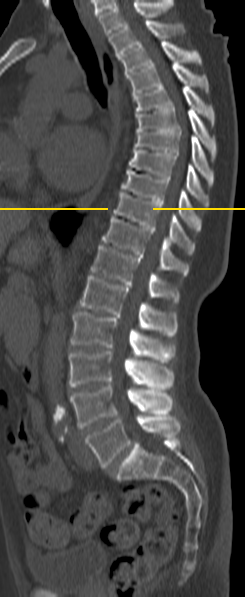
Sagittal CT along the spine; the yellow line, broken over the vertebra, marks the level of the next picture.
The line crosses the T10 vertebral body.
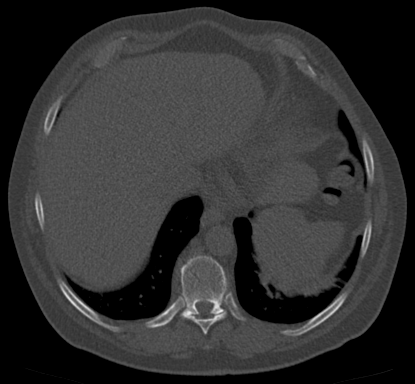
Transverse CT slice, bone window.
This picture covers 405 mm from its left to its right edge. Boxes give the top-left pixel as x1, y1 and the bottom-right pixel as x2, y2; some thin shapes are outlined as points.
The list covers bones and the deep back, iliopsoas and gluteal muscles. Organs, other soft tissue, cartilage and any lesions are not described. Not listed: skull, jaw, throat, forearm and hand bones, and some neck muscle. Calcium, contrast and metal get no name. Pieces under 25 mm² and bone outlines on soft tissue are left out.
| Structure | Location |
|---|---|
| part of T9 | x1=191 y1=313 x2=224 y2=334 |
| T10 vertebra | x1=180 y1=255 x2=225 y2=317 |
| left 7th rib | x1=363 y1=138 x2=373 y2=180 |
| left 8th rib | x1=362 y1=219 x2=371 y2=254 |
| left 9th rib | outline 345,292 347,295 341,305 318,325 299,334 283,332 301,329 |
| left 10th rib | x1=225 y1=293 x2=241 y2=318 |
| right 7th rib | x1=45 y1=95 x2=62 y2=132 |
| right 8th rib | x1=35 y1=192 x2=42 y2=228 |
| right 9th rib | outline 57,278 94,313 101,323 117,327 116,331 95,322 81,312 61,291 |
| right 10th rib | outline 179,297 182,298 184,304 168,322 153,328 145,325 155,316 166,311 |
| left deep back muscles | x1=211 y1=323 x2=271 y2=352 |
| right deep back muscles | x1=135 y1=324 x2=199 y2=351 |